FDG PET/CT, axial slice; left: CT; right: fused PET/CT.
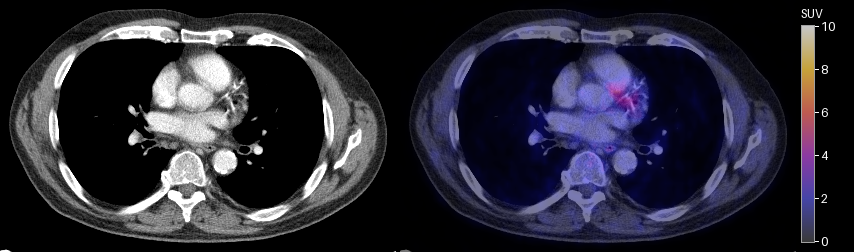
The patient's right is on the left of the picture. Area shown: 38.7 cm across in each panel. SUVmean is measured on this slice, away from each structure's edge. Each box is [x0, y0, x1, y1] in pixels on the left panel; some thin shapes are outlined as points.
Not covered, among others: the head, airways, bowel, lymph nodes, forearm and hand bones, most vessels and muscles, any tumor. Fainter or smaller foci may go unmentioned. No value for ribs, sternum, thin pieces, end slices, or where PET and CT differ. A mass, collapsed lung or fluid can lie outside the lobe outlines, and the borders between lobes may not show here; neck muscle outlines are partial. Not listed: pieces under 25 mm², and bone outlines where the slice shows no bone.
Thoracic level.
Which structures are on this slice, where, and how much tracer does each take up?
Anatomy and uptake:
- Left lower lobe: [218, 145, 318, 208]; SUVmean about 0.5
- Right lower lobe: [64, 138, 174, 205]; SUVmean about 0.5
- Right middle lobe: [58, 41, 169, 146] and [173, 45, 181, 57]; SUVmean about 0.4
- Left upper lobe: [218, 47, 323, 152]; SUVmean about 0.4
- Right upper lobe: [113, 39, 180, 58]
- Left atrium: [167, 110, 224, 140]; SUVmean about 1.5
- Right atrium: [150, 65, 178, 103]; SUVmean about 1.2
- Aorta: [179, 82, 210, 106] and [213, 150, 237, 172]; SUVmean about 1.6
- Junction of the right ventricular outflow tract and the main pulmonary artery: [188, 53, 230, 89]; SUVmean about 1.4
- Pulmonary artery: [255, 145, 263, 154]
- Left deep back muscles: [193, 204, 234, 226]; SUVmean about 0.7
- Right deep back muscles: [144, 202, 181, 226]; SUVmean about 0.8
- Left scapula: [335, 130, 361, 168]
- Sternum: [180, 30, 216, 43]
- Vertebrae (parts of two levels): [167, 152, 204, 186] and [168, 193, 204, 211] and [184, 212, 189, 220]; SUVmean about 1.7
- Right ribs: [102, 27, 135, 38] and [54, 56, 73, 88] and [50, 112, 58, 148] and [61, 162, 87, 201] and outline 163,174 165,175 165,177 168,182 169,187 167,191 161,197 160,197 157,200 152,202 149,205 147,205 141,209 139,208 138,209 136,209 135,211 128,211 127,209 126,211 125,211 125,210 129,209 130,207 134,207 135,206 137,206 138,204 139,204 142,201 144,201 145,199 150,198 156,193 157,193 163,187 163,180 162,179 162,175
- Left ribs: outline 264,33 265,35 283,39 301,52 304,57 283,46 264,44 262,39 259,38 and [322, 101, 332, 144] and [304, 164, 324, 197] and [245, 206, 284, 220]